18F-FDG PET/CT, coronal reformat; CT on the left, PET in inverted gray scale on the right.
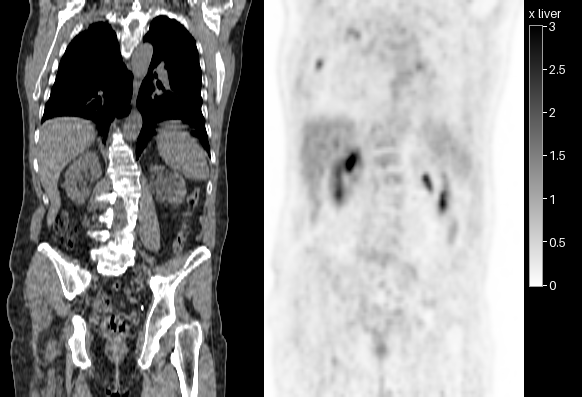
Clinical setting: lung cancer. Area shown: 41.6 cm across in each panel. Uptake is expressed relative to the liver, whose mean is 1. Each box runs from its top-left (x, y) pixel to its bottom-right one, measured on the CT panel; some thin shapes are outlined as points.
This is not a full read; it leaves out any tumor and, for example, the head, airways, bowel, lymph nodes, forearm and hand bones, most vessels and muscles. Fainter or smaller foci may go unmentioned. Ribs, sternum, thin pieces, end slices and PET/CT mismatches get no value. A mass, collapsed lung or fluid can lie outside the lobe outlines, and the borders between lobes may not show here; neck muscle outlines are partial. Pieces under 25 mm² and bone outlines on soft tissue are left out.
The plane lies in the back part of the trunk.
Left kidney, (157, 175) to (186, 205) and (149, 166) to (161, 171), mean uptake 1.0 times the liver's. Right kidney (64, 150) to (101, 205): mean uptake 1.9 times the liver's. Liver, (39, 119) to (94, 224), mean uptake on this slice 1.1 times the whole liver's mean. The left lower lobe is at outline (160, 38) (162, 38) (162, 43) (165, 44) (165, 62) (171, 66) (173, 77) (180, 78) (186, 84) (191, 84) (192, 88) (200, 88) (200, 112) (203, 116) (203, 127) (208, 141) (208, 152) (204, 149) (199, 138) (194, 137) (192, 124) (185, 124) (179, 118) (168, 118) (167, 121) (157, 121) (153, 125) (155, 131) (153, 137) (146, 141) (145, 146) (140, 150) (136, 158) (136, 144) (144, 124) (143, 113) (137, 105) (141, 84) (146, 83) (144, 78) (148, 78) (150, 72) (156, 72) (156, 77) (151, 78) (151, 83) (154, 84) (152, 93) (162, 94) (163, 91) (157, 87) (157, 84) (162, 84) (162, 87) (166, 88) (169, 80) (164, 63) (157, 62) (156, 58) (152, 58) (151, 62) (152, 53) (155, 50) (148, 41) (153, 41) (154, 44), mean uptake 0.4 times the liver's. Right lower lobe, (42, 38) to (132, 143), mean uptake 0.4 times the liver's. Left upper lobe, (146, 16) to (201, 87), mean uptake 0.4 times the liver's. The right upper lobe is at (76, 22) to (118, 52), mean uptake 0.5 times the liver's. Spleen, (156, 125) to (208, 177), mean uptake 0.8 times the liver's. The aorta is at (132, 44) to (152, 77) and (123, 109) to (142, 140), mean uptake 0.8 times the liver's. Pulmonary artery: (159, 69) to (167, 83). Left deep back muscles: (140, 0) to (154, 8). Right deep back muscles, (114, 0) to (130, 15), mean uptake 0.5 times the liver's. Right gluteus maximus: (29, 300) to (47, 333) and (45, 344) to (53, 358) and (48, 372) to (53, 390). The left gluteus medius is at (187, 259) to (210, 315), mean uptake 0.3 times the liver's. Right gluteus medius (26, 253) to (58, 302): mean uptake 0.3 times the liver's. Left gluteus minimus: (174, 278) to (189, 318). The left psoas is at (139, 178) to (158, 249), mean uptake 0.3 times the liver's. Left iliopsoas, (155, 256) to (186, 274), mean uptake 0.3 times the liver's. Right psoas: (94, 175) to (107, 196). The left ilium, acetabulum and ischium are at outline (198, 247) (206, 247) (210, 255) (208, 258) (204, 258) (203, 262) (200, 262) (195, 268) (192, 268) (191, 271) (188, 271) (176, 284) (173, 294) (173, 321) (170, 322) (165, 333) (161, 334) (157, 352) (152, 356) (148, 368) (141, 368) (138, 365) (138, 359) (144, 346) (146, 322) (155, 302) (155, 294) (150, 287) (151, 278) (154, 278) (155, 275) (174, 275) (175, 272) (179, 272) (186, 265) (189, 256), mean uptake 0.3 times the liver's. Right ilium outline (40, 244) (48, 244) (58, 256) (64, 259) (65, 263) (72, 263) (74, 266) (74, 274) (81, 290) (72, 299) (67, 299) (65, 296) (58, 272) (49, 256) (38, 249): mean uptake 0.6 times the liver's. The right hip bone is at (69, 316) to (90, 368), mean uptake 0.3 times the liver's. The sacrum is at (75, 266) to (91, 290) and (98, 269) to (124, 274), mean uptake 0.4 times the liver's. The left femur is at (171, 322) to (201, 396), mean uptake 0.2 times the liver's. Left humerus, (204, 0) to (231, 15), mean uptake 0.1 times the liver's. Left scapula, (201, 3) to (219, 33) and (216, 53) to (224, 102) and (188, 0) to (196, 5), mean uptake 0.4 times the liver's. The right scapula is at outline (73, 0) (84, 0) (84, 2) (80, 12) (75, 12) (68, 21) (64, 21) (56, 34) (55, 43) (47, 59) (44, 71) (39, 78) (39, 96) (34, 99) (33, 94) (36, 84) (44, 68) (45, 59) (51, 49) (58, 27) (60, 9) (63, 9) (67, 3) (72, 3), mean uptake 0.5 times the liver's. Vertebrae (parts of 11 levels) (133, 0) to (140, 12) and (127, 6) to (158, 21) and outline (114, 13) (117, 13) (122, 19) (126, 19) (129, 31) (134, 31) (143, 22) (141, 37) (137, 43) (132, 37) (122, 37) (124, 25) (119, 24) and (121, 38) to (135, 55) and (109, 134) to (128, 152) and (108, 150) to (136, 171) and (111, 172) to (139, 190) and (119, 191) to (140, 208) and (96, 194) to (115, 202) and (99, 209) to (112, 221) and (124, 213) to (136, 230) and (89, 231) to (109, 240) and (104, 231) to (133, 252) and (91, 250) to (133, 268): mean uptake 0.8 times the liver's. Right ribs at (107, 16) to (115, 21) and (71, 25) to (81, 37) and (117, 34) to (119, 37) and (59, 44) to (65, 55) and (52, 59) to (57, 71) and (49, 75) to (54, 83) and (44, 91) to (49, 99) and (40, 106) to (43, 118) and (35, 131) to (38, 143) and (34, 159) to (37, 171) and (43, 194) to (47, 202). Left ribs: outline (159, 9) (165, 9) (166, 13) (173, 13) (174, 16) (181, 16) (181, 18) (186, 22) (187, 27) (185, 27) (184, 24) (181, 24) (180, 21) (177, 21) (176, 18) (168, 18) (167, 15) (157, 15) and (144, 25) to (148, 33) and (196, 44) to (201, 52) and (200, 59) to (204, 68) and (202, 75) to (206, 87) and (201, 91) to (206, 99) and (202, 106) to (206, 118) and (206, 125) to (210, 137) and (211, 150) to (214, 162) and (208, 181) to (211, 193).
Increased uptake in or close to the left kidney lies at (160, 175) to (165, 187) and (176, 194) to (181, 208); highest among them: peak uptake 2.9 times the liver's mean. Increased uptake in or close to the right kidney lies at (72, 184) to (77, 199), (73, 166) to (76, 177) and (79, 153) to (93, 171); brightest of these: peak above 3 times the liver's mean, the top of the scale.
Focal uptake in the chest, left of the midline, next to the left lower lobe, at (153, 66) to (156, 68): peak uptake 1.4 times the liver's mean.